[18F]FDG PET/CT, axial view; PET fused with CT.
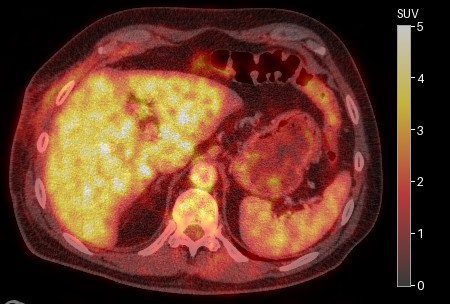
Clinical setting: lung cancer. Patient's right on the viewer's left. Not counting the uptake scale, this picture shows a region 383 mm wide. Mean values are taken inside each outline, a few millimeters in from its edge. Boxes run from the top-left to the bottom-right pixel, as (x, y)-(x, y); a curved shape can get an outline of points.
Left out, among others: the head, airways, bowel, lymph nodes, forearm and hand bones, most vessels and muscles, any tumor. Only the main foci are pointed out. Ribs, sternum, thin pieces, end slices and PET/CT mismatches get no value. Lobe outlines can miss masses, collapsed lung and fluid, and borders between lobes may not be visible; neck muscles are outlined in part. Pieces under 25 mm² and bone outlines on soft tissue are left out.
Abdomen.
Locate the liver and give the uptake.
At (44, 68)-(243, 247); SUVmean 3.4.
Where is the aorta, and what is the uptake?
At (190, 162)-(217, 187); SUVmean 2.9.
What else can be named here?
Left deep back muscles: (198, 251)-(257, 280); SUVmean 1.5
Right deep back muscles: (122, 248)-(186, 272); SUVmean 1.2
Vertebra: (169, 190)-(218, 252); SUVmean 3.0
Left ribs: (347, 96)-(357, 123) and (355, 153)-(362, 170) and (341, 201)-(352, 224) and (216, 226)-(246, 261) and (279, 253)-(317, 270)
Right adrenal gland: (153, 176)-(165, 190)
Spleen: (238, 171)-(351, 257); SUVmean 2.4
Left lower lobe: (238, 247)-(254, 258)
Portal and splenic vein: (144, 121)-(157, 138) and (132, 104)-(148, 112)
Inferior vena cava: (155, 154)-(177, 172); SUVmean 2.8
Right ribs: (56, 81)-(72, 104) and (38, 133)-(46, 150) and (35, 179)-(45, 207) and (141, 221)-(173, 254) and (64, 234)-(92, 254)
Stomach: (233, 111)-(320, 197); SUVmean 1.8